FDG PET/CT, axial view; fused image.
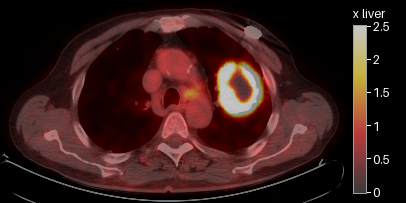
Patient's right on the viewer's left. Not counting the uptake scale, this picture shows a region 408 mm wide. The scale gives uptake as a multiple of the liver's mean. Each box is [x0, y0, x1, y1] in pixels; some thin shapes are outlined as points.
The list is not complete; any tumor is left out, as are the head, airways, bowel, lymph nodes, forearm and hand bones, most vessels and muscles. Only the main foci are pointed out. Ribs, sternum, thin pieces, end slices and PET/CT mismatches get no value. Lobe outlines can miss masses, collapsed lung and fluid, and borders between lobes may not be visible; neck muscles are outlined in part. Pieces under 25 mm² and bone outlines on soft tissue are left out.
Chest.
[{"structure": "left lower lobe", "location": "[198, 119, 264, 150]", "uptake": "mean uptake 0.3 times the liver's"}, {"structure": "right lower lobe", "location": "[97, 117, 160, 152]", "uptake": "mean uptake 0.3 times the liver's"}, {"structure": "left upper lobe", "location": "outline 188,28 208,28 223,33 246,51 258,65 270,103 265,125 260,122 228,122 214,118 218,108 233,117 250,114 263,98 261,79 244,61 227,61 214,74 216,84 213,89 218,90 218,95 215,99 212,98 205,67 178,35 179,31", "uptake": "mean uptake 0.2 times the liver's"}, {"structure": "right upper lobe", "location": "[79, 32, 160, 141]", "uptake": "mean uptake 0.2 times the liver's"}, {"structure": "aorta", "location": "[157, 49, 193, 80] and [186, 95, 211, 127]", "uptake": "mean uptake 0.7 times the liver's"}, {"structure": "left deep back muscles", "location": "[181, 153, 207, 172]", "uptake": "mean uptake 0.4 times the liver's"}, {"structure": "right deep back muscles", "location": "[144, 155, 172, 172]", "uptake": "mean uptake 0.3 times the liver's"}, {"structure": "left scapula", "location": "outline 296,124 300,124 306,128 303,132 294,134 289,145 285,149 272,156 257,161 251,172 242,170 233,171 233,169 236,167 251,164 261,158 275,154 283,149 288,144 293,128"}, {"structure": "right scapula", "location": "outline 52,130 56,131 64,150 91,163 116,167 120,172 115,171 102,175 96,165 66,153 61,149 57,140 49,140 45,137 45,134"}, {"structure": "sternum", "location": "[156, 16, 185, 31]"}, {"structure": "vertebra", "location": "[162, 113, 188, 137] and outline 162,143 172,149 188,144 192,148 184,152 176,164 166,153 158,149 157,147", "uptake": "mean uptake 0.7 times the liver's"}, {"structure": "right ribs", "location": "[73, 75, 83, 103] and [75, 124, 87, 146] and [106, 153, 129, 162]"}, {"structure": "left ribs", "location": "[262, 67, 275, 92] and [267, 114, 278, 133] and [190, 135, 206, 152] and [247, 141, 264, 156]"}]
An area of increased uptake lies in the left lung field, in or next to the left upper lobe, covering [217, 61, 263, 116]; peak above 2.5 times the liver's mean, the top of the scale. Focal uptake in the chest, left of the midline, next to the aorta, at [185, 91, 192, 95]: peak uptake 1.6 times the liver's mean.